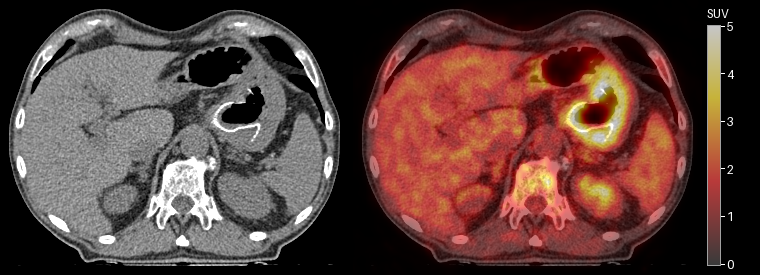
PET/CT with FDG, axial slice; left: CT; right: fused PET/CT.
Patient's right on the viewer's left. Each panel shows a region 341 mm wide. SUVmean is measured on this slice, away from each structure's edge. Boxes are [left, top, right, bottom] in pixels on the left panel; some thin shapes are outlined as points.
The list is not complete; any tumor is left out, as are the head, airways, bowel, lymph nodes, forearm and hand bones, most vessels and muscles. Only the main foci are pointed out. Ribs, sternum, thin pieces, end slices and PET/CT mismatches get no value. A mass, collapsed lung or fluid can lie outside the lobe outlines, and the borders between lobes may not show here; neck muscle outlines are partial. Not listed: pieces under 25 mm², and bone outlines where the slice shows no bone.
Lower chest and upper abdomen.
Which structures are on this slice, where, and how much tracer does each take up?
| Structure | Location | Uptake |
|---|---|---|
| left adrenal gland | [226, 148, 237, 159] | - |
| right adrenal gland | [129, 159, 151, 181] | - |
| left kidney | [218, 173, 273, 218] | SUVmean 2.7, above the liver |
| right kidney | [103, 183, 137, 213] | - |
| liver | [23, 46, 177, 235] | SUVmean 2.0 |
| left lower lobe | [291, 76, 319, 105] | - |
| right lower lobe | [55, 45, 68, 58] and [34, 77, 39, 87] | - |
| left upper lobe | [263, 37, 300, 65] | - |
| spleen | [258, 113, 322, 212] | SUVmean 2.2, similar to the liver |
| stomach | [160, 45, 285, 150] | SUVmean 2.6; in or next to it: peak above SUV 5, the top of the scale |
| aorta | [180, 130, 208, 155] | SUVmean 1.4, below the liver |
| inferior vena cava | [131, 140, 159, 159] | SUVmean 1.4, below the liver |
| portal and splenic vein | outline 109,105 119,108 119,113 116,116 112,116 99,132 92,132 90,126 107,115 107,106 | - |
| left deep back muscles | [189, 225, 250, 252] | SUVmean 1.1 |
| right deep back muscles | [118, 223, 176, 250] | SUVmean 1.0 |
| vertebrae (parts of two levels) | [157, 157, 214, 229] and [177, 236, 186, 244] | SUVmean 2.6 |
| right ribs | [32, 53, 48, 76] and [17, 108, 23, 127] and [17, 156, 25, 176] and [150, 197, 158, 214] and [49, 214, 68, 230] and [98, 236, 113, 242] | - |
| left ribs | [298, 54, 317, 85] and [324, 111, 331, 129] and [324, 157, 331, 176] and [208, 198, 222, 218] and [297, 206, 311, 222] and [251, 233, 265, 239] | - |
Increased uptake in or close to the left kidney lies at [240, 188, 254, 196]; peak SUV 4.5 in this picture.